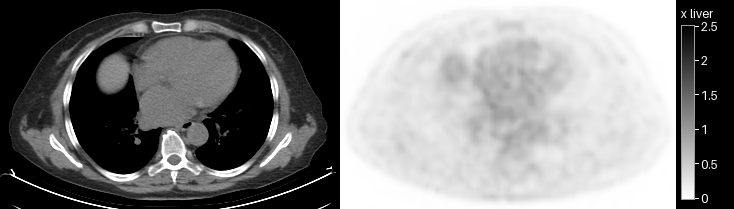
[18F]FDG PET/CT, axial view; left: CT; right: PET, darker meaning more uptake.
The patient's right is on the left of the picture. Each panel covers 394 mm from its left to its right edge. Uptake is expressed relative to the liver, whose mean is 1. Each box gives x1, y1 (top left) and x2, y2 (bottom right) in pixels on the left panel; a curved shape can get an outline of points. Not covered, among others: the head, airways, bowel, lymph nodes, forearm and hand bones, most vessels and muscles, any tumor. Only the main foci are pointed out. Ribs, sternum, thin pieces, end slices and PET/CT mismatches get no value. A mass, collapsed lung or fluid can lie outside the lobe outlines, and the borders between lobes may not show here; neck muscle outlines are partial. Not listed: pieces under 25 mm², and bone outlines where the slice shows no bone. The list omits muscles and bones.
Lower chest and upper abdomen.
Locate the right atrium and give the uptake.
At x1=133 y1=55 x2=166 y2=90; mean uptake 0.7 times the liver's.
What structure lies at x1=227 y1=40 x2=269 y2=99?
Left upper lobe, mean uptake 0.2 times the liver's.
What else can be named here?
Aorta: x1=187 y1=123 x2=208 y2=145; mean uptake 0.7 times the liver's
Right lower lobe: x1=70 y1=63 x2=158 y2=174; mean uptake 0.3 times the liver's
Liver: x1=101 y1=55 x2=127 y2=86
Myocardium: outline 211,43 221,43 231,51 236,62 236,77 224,98 214,104 205,105 201,101 215,95 227,81 229,63 224,53 213,49 195,70 178,70
Left atrium: x1=142 y1=87 x2=199 y2=123; mean uptake 0.8 times the liver's
Left lower lobe: x1=196 y1=87 x2=272 y2=170; mean uptake 0.3 times the liver's
Right ventricle: x1=151 y1=37 x2=208 y2=72; mean uptake 0.7 times the liver's
Left ventricle: x1=174 y1=50 x2=228 y2=100; mean uptake 0.6 times the liver's
Right middle lobe: outline 121,38 137,39 106,53 94,67 84,62 102,45